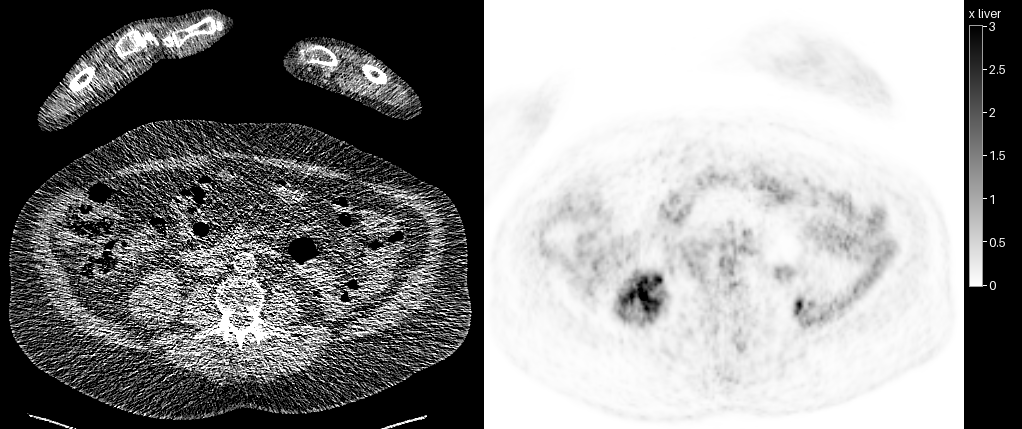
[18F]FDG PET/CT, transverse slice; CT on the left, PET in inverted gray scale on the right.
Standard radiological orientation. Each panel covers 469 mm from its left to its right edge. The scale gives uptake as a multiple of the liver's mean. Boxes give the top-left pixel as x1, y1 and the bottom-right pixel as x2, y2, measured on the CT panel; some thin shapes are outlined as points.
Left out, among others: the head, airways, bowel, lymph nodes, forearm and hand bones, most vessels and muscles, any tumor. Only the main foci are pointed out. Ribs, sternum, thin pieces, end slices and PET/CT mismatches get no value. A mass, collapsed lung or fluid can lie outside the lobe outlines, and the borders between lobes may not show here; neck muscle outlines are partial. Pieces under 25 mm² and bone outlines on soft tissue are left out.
Abdominal level.
On this slice:
- Left kidney: x1=320 y1=293 x2=341 y2=320; mean uptake 0.7 times the liver's
- Right kidney: x1=127 y1=270 x2=180 y2=327; mean uptake 1.9 times the liver's
- Liver: x1=112 y1=266 x2=117 y2=275
- Aorta: x1=231 y1=253 x2=255 y2=274; mean uptake 1.0 times the liver's
- Inferior vena cava: x1=202 y1=261 x2=224 y2=277; mean uptake 0.8 times the liver's
- Left deep back muscles: x1=246 y1=336 x2=313 y2=381; mean uptake 0.2 times the liver's
- Right deep back muscles: x1=172 y1=340 x2=236 y2=381; mean uptake 0.2 times the liver's
- Left psoas: x1=268 y1=283 x2=297 y2=322; mean uptake 0.2 times the liver's
- Right psoas: x1=183 y1=286 x2=213 y2=325; mean uptake 0.2 times the liver's
- Vertebra: x1=201 y1=277 x2=288 y2=345; mean uptake 0.4 times the liver's
On PET there is increased uptake at x1=313 y1=301 x2=317 y2=309, in or next to the left kidney (peak over 3 x liver, where the scale ends). On PET there is increased uptake at x1=138 y1=276 x2=177 y2=312, in or next to the right kidney (peak over 3 x liver, where the scale ends).